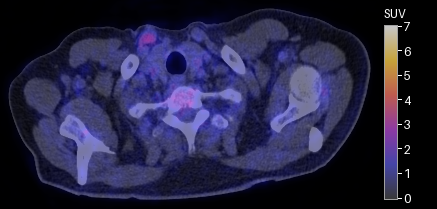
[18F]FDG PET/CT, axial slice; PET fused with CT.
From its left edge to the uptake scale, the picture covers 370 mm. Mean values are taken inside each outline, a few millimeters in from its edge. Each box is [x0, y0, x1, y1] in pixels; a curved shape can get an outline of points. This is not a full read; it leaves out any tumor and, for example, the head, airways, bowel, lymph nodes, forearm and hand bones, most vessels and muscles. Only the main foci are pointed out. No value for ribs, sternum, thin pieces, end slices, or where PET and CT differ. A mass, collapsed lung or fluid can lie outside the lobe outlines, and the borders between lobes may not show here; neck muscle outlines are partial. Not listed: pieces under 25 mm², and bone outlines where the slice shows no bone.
Level of the thoracic inlet.
| Structure | Location | Uptake |
|---|---|---|
| left thyroid lobe | [187, 51, 201, 75] | SUVmean about 1.5 |
| right thyroid lobe | [153, 54, 166, 82] | - |
| left deep back muscles | [196, 126, 219, 152] | SUVmean about 0.9 |
| right deep back muscles | [157, 130, 182, 155] | SUVmean about 0.8 |
| left clavicle | [220, 45, 245, 77] | SUVmean about 0.8 |
| right clavicle | [121, 54, 138, 80] | SUVmean about 1.0 |
| left humerus | [288, 65, 321, 103] | SUVmean about 0.5 |
| left scapula | [271, 99, 318, 131] and [309, 127, 322, 151] | SUVmean about 0.9 |
| right scapula | outline 69,115 78,117 92,135 114,152 92,153 84,183 78,181 77,144 59,131 | SUVmean about 1.1 |
| vertebrae (parts of two levels) | outline 182,86 195,91 201,105 180,107 173,111 174,117 188,123 197,114 208,111 207,118 196,128 190,153 185,134 162,119 168,112 174,91 and [213, 116, 227, 127] | SUVmean about 2.0 |
| right rib | [129, 103, 153, 118] | - |
| left rib | [220, 90, 239, 101] | - |